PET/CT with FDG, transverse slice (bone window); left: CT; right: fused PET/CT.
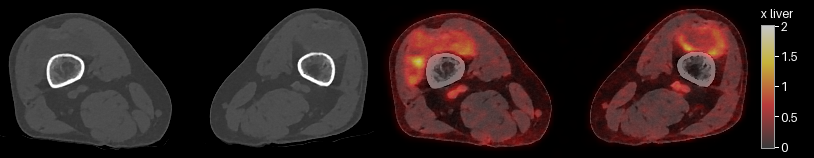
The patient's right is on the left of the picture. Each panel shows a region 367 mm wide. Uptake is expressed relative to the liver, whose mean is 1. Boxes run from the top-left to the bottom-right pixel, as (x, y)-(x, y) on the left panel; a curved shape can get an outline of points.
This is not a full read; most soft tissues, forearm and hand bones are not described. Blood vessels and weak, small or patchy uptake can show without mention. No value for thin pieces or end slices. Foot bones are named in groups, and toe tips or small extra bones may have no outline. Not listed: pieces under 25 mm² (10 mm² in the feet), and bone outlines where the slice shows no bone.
The slice passes through the thighs.
Structures:
- Left femur: (297, 51)-(334, 85); mean uptake 0.1 times the liver's
- Right femur: (45, 52)-(84, 86); mean uptake 0.1 times the liver's
Focal uptake in the right thigh, next to the right femur, at (27, 55)-(44, 84): peak uptake 1.7 times the liver's mean. There is a focus of increased uptake in the left thigh, next to the left femur (peak uptake 1.3 times the liver's mean), at (327, 28)-(344, 55). There is a focus of increased uptake in the left thigh, next to the left femur (peak uptake 1.3 times the liver's mean), at (299, 36)-(317, 51). There is a focus of increased uptake in the right thigh, next to the right femur (peak uptake 1.1 times the liver's mean), at (69, 40)-(93, 55). Focal uptake in the right thigh, next to the right femur, at (54, 46)-(63, 50): peak uptake 0.9 times the liver's mean. A blood vessel, other physiologic uptake, inflammation or a lesion can look like this.